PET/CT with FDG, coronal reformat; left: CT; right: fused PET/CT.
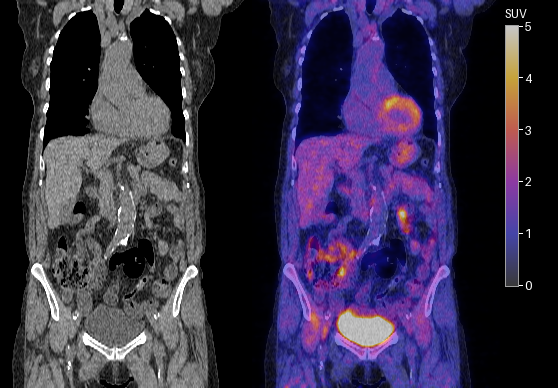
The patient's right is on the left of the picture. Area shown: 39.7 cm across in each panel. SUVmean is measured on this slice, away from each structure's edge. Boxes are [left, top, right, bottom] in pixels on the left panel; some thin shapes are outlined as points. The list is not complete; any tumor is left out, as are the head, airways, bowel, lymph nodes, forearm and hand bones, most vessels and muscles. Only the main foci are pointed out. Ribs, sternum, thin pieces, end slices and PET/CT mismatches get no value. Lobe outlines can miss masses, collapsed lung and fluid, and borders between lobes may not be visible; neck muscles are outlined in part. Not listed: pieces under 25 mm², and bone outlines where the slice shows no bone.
The plane lies in the front part of the trunk.
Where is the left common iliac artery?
At [120, 238, 126, 243].
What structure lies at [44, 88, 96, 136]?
Middle lobe of the right lung, mean SUV 0.3.
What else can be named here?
Right gluteus medius: [26, 291, 37, 329]; mean SUV 1.3
Right iliac bone: outline 35,262 40,264 43,275 53,294 58,311 57,320 52,318 51,307 43,285 31,273 31,268; mean SUV 1.6
Right ribs: [81, 7, 90, 10] and [69, 13, 74, 18] and [55, 30, 59, 38] and [49, 47, 53, 53] and [47, 58, 51, 65] and [46, 79, 49, 89] and [43, 103, 48, 113] and [40, 127, 43, 138] and [40, 156, 43, 168]
Left iliac bone: outline 191,264 196,268 196,273 185,281 178,304 178,312 176,316 172,316 174,296 177,293 186,268; mean SUV 1.6
Liver: [44, 135, 125, 228]; mean SUV 1.9
Right iliopsoas muscle: [50, 291, 72, 351]; mean SUV 2.1
Left ribs: [149, 9, 159, 14] and [165, 17, 170, 23] and [177, 37, 179, 44] and [179, 52, 183, 59] and [180, 67, 184, 76] and [181, 88, 185, 98] and [183, 111, 188, 119] and [186, 133, 188, 145] and [183, 163, 187, 171]
Left iliopsoas muscle: [158, 281, 179, 348]; mean SUV 1.8
Lower lobe of the right lung: [66, 127, 87, 134] and [43, 137, 51, 145]
Right pubis: outline 83,334 87,334 101,345 112,349 112,357 114,359 107,359 103,353 85,344 83,342; mean SUV 1.9
Right atrium: [87, 88, 115, 130]; mean SUV 1.4
Gallbladder: [59, 197, 75, 222]; mean SUV 1.7
Left pubis: outline 142,332 145,340 127,351 123,359 115,359 115,349 126,345; mean SUV 2.0
Left gluteus minimus: [181, 287, 190, 321]; mean SUV 1.1
Right lobe of the thyroid: [106, 0, 112, 12]
Left clavicle: [153, 0, 158, 1]
Heart muscle: outline 141,94 153,94 160,97 169,109 168,128 159,136 140,136 139,134 134,134 127,126 125,111 132,108 132,99; mean SUV 2.5
Right common iliac artery: [104, 238, 119, 258]; mean SUV 1.3
Right ventricle: [109, 109, 131, 134]; mean SUV 1.4
Portal or splenic vein: [92, 169, 111, 181] and [127, 165, 131, 170] and [78, 161, 82, 166]; mean SUV 1.6
Pulmonary trunk: [126, 69, 143, 96]; mean SUV 1.2
Lower lobe of the left lung: [177, 135, 184, 138]
Right external iliac or femoral vein: [74, 317, 80, 329]
Stomach with its contents: [137, 141, 168, 168]; mean SUV 2.2
Left external iliac or femoral vein: [148, 311, 157, 331]
Left ventricle: [134, 99, 164, 130] and [127, 103, 131, 108]; mean SUV 2.3
Pancreas: [97, 176, 112, 207] and [130, 165, 140, 177]; mean SUV 1.5
Left femoral vein: [154, 339, 157, 348]
Right external iliac or femoral artery: [73, 309, 77, 320]
Upper lobe of the left lung: [130, 9, 184, 134]; mean SUV 0.3
Upper lobe of the right lung: [50, 11, 100, 95]; mean SUV 0.3
Bladder: [85, 309, 143, 346]; peak above the display maximum of SUV 5
Aorta: [101, 37, 131, 106] and [115, 187, 135, 239]; mean SUV 1.3
Left external iliac or femoral artery: [153, 309, 159, 318]
Left lobe of the thyroid: [121, 0, 132, 14]; mean SUV 1.4
Right gluteus minimus: [38, 283, 48, 323]; mean SUV 1.2
Left gluteus medius: [188, 285, 201, 320]; mean SUV 1.1
Further areas of uptake in the abdomen or pelvis: [147, 212, 152, 218] and [87, 268, 90, 275]; brightest of these: peak above the display maximum of SUV 5.